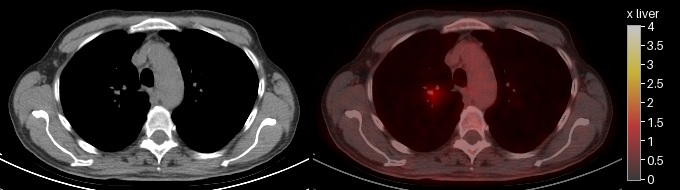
PET/CT with FDG, axial slice; left: CT; right: fused PET/CT.
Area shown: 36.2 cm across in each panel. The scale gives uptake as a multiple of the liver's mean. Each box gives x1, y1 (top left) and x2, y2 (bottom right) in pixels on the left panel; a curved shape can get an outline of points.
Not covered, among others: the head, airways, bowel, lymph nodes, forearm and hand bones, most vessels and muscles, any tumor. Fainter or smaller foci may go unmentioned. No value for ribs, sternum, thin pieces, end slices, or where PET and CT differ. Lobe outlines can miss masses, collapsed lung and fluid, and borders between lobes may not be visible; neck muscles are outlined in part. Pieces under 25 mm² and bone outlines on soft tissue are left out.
Chest.
The left lower lobe is at x1=176 y1=125 x2=227 y2=152. Left upper lobe, x1=160 y1=30 x2=258 y2=140, mean uptake 0.2 times the liver's. The right upper lobe is at x1=60 y1=31 x2=149 y2=150, mean uptake 0.3 times the liver's. Aorta x1=150 y1=46 x2=184 y2=107: mean uptake 0.7 times the liver's. Left deep back muscles, x1=163 y1=149 x2=187 y2=166, mean uptake 0.4 times the liver's. Right deep back muscles, x1=128 y1=150 x2=154 y2=167, mean uptake 0.4 times the liver's. The left scapula is at outline 267,118 273,119 275,122 272,125 264,125 259,130 257,141 254,146 241,156 229,161 225,165 223,164 226,160 238,157 254,143 259,126. Right scapula at outline 38,110 42,110 47,114 48,131 52,138 76,158 91,160 89,164 73,164 73,158 58,147 49,136 45,119 33,114 34,111. The sternum is at x1=131 y1=18 x2=174 y2=30. Vertebra x1=146 y1=108 x2=171 y2=135 and outline 148,140 157,146 169,141 176,145 169,148 158,162 157,157 148,148 141,146 144,141: mean uptake 0.8 times the liver's. Right ribs: x1=80 y1=33 x2=99 y2=47 and x1=55 y1=79 x2=58 y2=99 and x1=59 y1=115 x2=70 y2=130 and x1=79 y1=141 x2=95 y2=153. The left ribs are at x1=201 y1=27 x2=223 y2=38 and x1=245 y1=49 x2=258 y2=67 and x1=259 y1=79 x2=263 y2=96 and x1=244 y1=109 x2=256 y2=130 and x1=195 y1=152 x2=220 y2=158.
Focal uptake in the chest, right of the midline, at x1=118 y1=90 x2=123 y2=97: peak uptake 1.6 times the liver's mean.